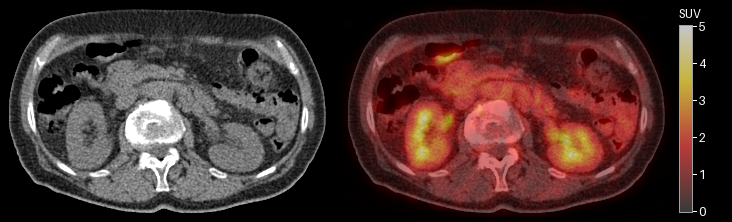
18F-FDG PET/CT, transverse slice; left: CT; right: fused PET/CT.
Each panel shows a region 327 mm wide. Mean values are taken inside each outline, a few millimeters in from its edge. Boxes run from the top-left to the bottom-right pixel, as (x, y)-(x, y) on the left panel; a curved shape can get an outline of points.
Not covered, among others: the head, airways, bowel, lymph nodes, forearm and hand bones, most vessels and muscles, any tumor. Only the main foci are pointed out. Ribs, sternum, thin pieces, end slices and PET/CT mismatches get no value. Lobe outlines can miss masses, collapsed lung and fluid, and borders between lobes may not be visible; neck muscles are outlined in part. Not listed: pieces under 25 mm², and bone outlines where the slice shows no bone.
The slice passes through the abdomen.
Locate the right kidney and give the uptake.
At (65, 101)-(111, 167); SUVmean about 2.8.
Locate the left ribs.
At (303, 106)-(308, 130) and (258, 166)-(275, 176) and (210, 168)-(226, 177).
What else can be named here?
Right deep back muscles: (93, 168)-(154, 197); SUVmean about 0.9
Aorta: (142, 81)-(172, 97); SUVmean about 2.0
Right psoas: (119, 131)-(129, 151)
Right ribs: (35, 58)-(41, 67) and (29, 101)-(34, 130) and (56, 162)-(74, 173) and (90, 171)-(108, 176)
Left kidney: (209, 123)-(263, 171); SUVmean about 2.7
Left psoas: (186, 126)-(191, 144)
Inferior vena cava: (115, 91)-(137, 108); SUVmean about 1.8
Left deep back muscles: (170, 162)-(232, 197); SUVmean about 0.9
Vertebrae (parts of two levels): (126, 100)-(171, 142) and (170, 148)-(178, 159) and (138, 152)-(148, 168) and (146, 155)-(174, 191); SUVmean about 1.6
Increased uptake in or close to the left kidney lies at (228, 152)-(236, 157); peak SUV 4.6 in this picture. On PET there is increased uptake at (80, 148)-(85, 156) and (81, 113)-(88, 131), in or next to the right kidney (brightest of these: peak SUV 4.6 in this picture).